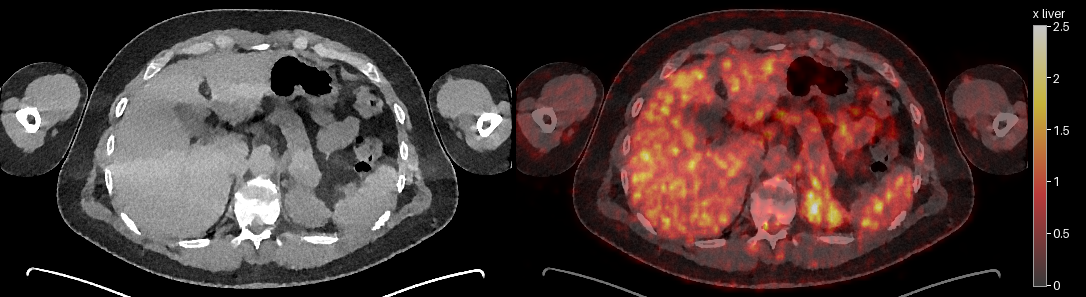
[18F]FDG PET/CT, axial view; CT on the left, PET fused with CT on the right.
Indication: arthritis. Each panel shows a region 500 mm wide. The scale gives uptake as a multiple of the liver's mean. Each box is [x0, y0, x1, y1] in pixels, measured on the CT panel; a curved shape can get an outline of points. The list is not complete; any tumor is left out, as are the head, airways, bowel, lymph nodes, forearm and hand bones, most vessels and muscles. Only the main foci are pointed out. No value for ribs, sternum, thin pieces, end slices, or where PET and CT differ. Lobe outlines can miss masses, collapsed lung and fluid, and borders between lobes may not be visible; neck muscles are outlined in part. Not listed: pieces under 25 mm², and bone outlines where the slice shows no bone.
Abdominal level.
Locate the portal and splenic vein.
At [215, 135, 240, 145] and [288, 158, 294, 172].
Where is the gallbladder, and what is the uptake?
At [173, 103, 206, 135]; mean uptake 0.4 times the liver's.
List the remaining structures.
Inferior vena cava: [226, 153, 246, 172]; mean uptake 0.5 times the liver's
Left ribs: [365, 65, 380, 81] and [395, 105, 404, 124] and [400, 142, 407, 159] and [397, 176, 404, 193] and [372, 213, 388, 230] and [301, 236, 336, 243]
Aorta: [250, 146, 275, 175]; mean uptake 0.5 times the liver's
Vertebrae (parts of two levels): [244, 178, 277, 192] and [233, 198, 278, 224] and [242, 230, 269, 249] and [232, 238, 238, 246]; mean uptake 0.7 times the liver's
Left adrenal gland: [284, 169, 291, 179]
Right ribs: [143, 62, 159, 79] and [115, 99, 126, 116] and [107, 137, 113, 155] and [106, 171, 111, 193] and [121, 214, 140, 235] and [181, 239, 210, 246]
Stomach: [265, 52, 337, 105]; mean uptake 0.2 times the liver's
Liver: [112, 49, 286, 237]; here 1.0 times the whole liver's mean
Right adrenal gland: [230, 175, 234, 183]
Pancreas: [267, 107, 320, 186]; mean uptake 0.7 times the liver's
Left deep back muscles: [261, 239, 331, 266]; mean uptake 0.2 times the liver's
Right humerus: [15, 107, 40, 132]; mean uptake 0.2 times the liver's
Left kidney: [285, 186, 329, 226]; mean uptake 1.6 times the liver's
Sternum: [259, 44, 266, 48]
Spleen: [335, 166, 397, 231]; mean uptake 0.9 times the liver's
Right deep back muscles: [188, 241, 253, 267]; mean uptake 0.2 times the liver's
Left humerus: [477, 112, 503, 137]; mean uptake 0.1 times the liver's
On PET there is increased uptake at [294, 202, 302, 213], in or next to the left kidney (peak above 2.5 times the liver's mean, the top of the scale).